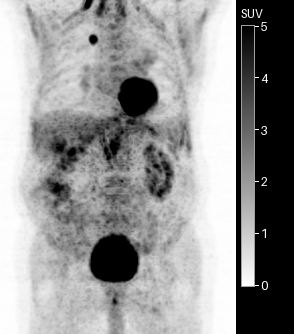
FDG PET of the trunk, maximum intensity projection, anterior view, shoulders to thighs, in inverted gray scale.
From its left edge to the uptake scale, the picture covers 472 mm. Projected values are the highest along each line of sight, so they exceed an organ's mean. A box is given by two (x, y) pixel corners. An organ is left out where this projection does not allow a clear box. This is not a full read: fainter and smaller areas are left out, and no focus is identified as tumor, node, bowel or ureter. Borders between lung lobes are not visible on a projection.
Visible uptake, head to foot:
Heart: (85, 71)-(163, 124); peak above SUV 5, the top of the scale
Liver: (32, 107)-(126, 169); projected value about SUV 2.7
Left kidney: (136, 147)-(175, 207); peak above SUV 5, the top of the scale
Urinary bladder: (87, 233)-(143, 286); peak above SUV 5, the top of the scale
Focal uptake in the right lung field, in or next to the right upper lobe, at (88, 33)-(98, 45): peak above SUV 5, the top of the scale. A focus of increased uptake lies in the lower neck, right of the midline, at (82, 0)-(93, 11); peak above SUV 5, the top of the scale. An area of increased uptake lies over the aorta, covering (103, 126)-(122, 160); peak above SUV 5, the top of the scale. Focal uptake over the liver, at (59, 147)-(77, 171): peak above SUV 5, the top of the scale. Focal uptake over the gallbladder, at (52, 141)-(65, 153): peak above SUV 5, the top of the scale. Focal uptake over the right thyroid lobe, at (94, 0)-(107, 18): peak above SUV 5, the top of the scale.
Further increased uptake at (49, 183)-(64, 195) and (47, 180)-(58, 185) (brightest of these: peak above SUV 5, the top of the scale) lies outside the named organs, though on this projection it may overlap them.